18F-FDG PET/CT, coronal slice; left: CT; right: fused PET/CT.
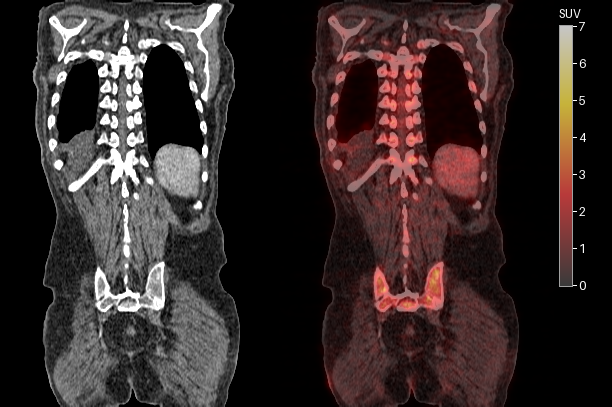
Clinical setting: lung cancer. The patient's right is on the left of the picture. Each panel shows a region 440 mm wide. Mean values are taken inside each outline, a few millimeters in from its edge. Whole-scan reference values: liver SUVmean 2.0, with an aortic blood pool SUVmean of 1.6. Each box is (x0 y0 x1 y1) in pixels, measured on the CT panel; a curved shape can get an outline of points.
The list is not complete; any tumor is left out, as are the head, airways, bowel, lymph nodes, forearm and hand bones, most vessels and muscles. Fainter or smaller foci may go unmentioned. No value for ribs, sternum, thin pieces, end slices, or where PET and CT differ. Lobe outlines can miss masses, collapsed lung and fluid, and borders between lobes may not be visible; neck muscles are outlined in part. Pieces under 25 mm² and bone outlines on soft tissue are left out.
The plane lies in the back part of the trunk.
Structures:
Left lower lobe: (143 47 201 157)
Right lower lobe: (57 62 97 142)
Spleen: (155 144 198 194)
Left deep back muscles: (129 184 165 290) and (127 24 146 52); SUVmean about 0.7
Right deep back muscles: (77 171 123 292) and (102 24 122 52); SUVmean about 0.6
Left gluteus maximus: (150 279 225 406); SUVmean about 0.6
Right gluteus maximus: (59 274 113 406); SUVmean about 0.6
Left gluteus medius: (168 272 173 277)
Left ilium: (145 261 163 308); SUVmean about 3.0
Right ilium: (95 266 108 297); SUVmean about 2.9
Sacrum: (97 287 157 310); SUVmean about 2.5
Left scapula: outline 212,4 220,6 219,10 216,11 211,22 207,24 200,34 201,44 207,53 208,85 205,100 201,97 206,83 205,54 198,48 198,38 194,33 192,35 189,33 179,35 171,29 169,24 185,30 196,28 203,22 207,9; SUVmean about 0.9
Right scapula: outline 53,15 62,27 68,30 86,21 76,35 67,39 64,45 64,55 60,59 63,38 49,22; SUVmean about 1.1
Vertebrae (parts of 14 levels): (124 21 127 29) and (123 34 125 42) and (138 39 145 48) and (118 47 128 55) and (103 53 139 68) and (109 68 118 78) and (124 68 132 78) and (112 83 116 93) and (126 84 130 95) and (112 99 116 110) and (126 103 131 112) and (110 116 117 127) and (126 116 133 128) and (109 133 118 147) and (126 133 135 145) and (105 148 137 179) and (132 169 137 183) and (110 171 114 183) and (147 178 151 183) and (121 184 127 196) and (134 193 137 198) and (124 204 127 220) and (124 223 129 241) and (124 246 128 256); SUVmean about 2.2
Right ribs: (65 51 80 63) and (88 51 103 59) and (98 66 108 76) and (57 71 65 83) and (101 81 110 93) and (52 94 58 106) and (100 98 109 108) and (101 113 108 125) and (48 114 54 128) and (98 133 107 143) and (49 139 56 149) and (55 159 61 168) and outline 96,159 103,159 96,172 85,179 79,187 70,188 70,184 83,176
Left ribs: (146 39 160 46) and (166 41 183 52) and (139 53 145 63) and (185 62 192 72) and (134 68 141 78) and (189 81 196 93) and (132 81 140 93) and (133 98 140 108) and (195 99 201 112) and (134 113 140 123) and (199 122 205 134) and (137 131 142 142) and (201 144 206 157) and (140 158 147 166) and (201 171 206 179) and (193 201 200 207)